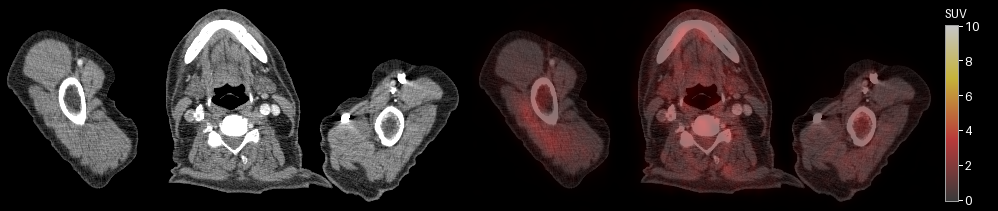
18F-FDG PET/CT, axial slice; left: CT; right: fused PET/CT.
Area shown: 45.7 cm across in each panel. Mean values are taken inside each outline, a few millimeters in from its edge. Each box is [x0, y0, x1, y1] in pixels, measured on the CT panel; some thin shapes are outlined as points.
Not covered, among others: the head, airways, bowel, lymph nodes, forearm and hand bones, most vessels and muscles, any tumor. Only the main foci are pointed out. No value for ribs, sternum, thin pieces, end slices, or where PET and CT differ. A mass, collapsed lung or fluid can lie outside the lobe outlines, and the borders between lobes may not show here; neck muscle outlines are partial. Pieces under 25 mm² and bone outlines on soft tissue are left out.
Level of the middle cervical spine.
Outlined structures:
- Left humerus: [375, 106, 403, 147]; SUVmean 1.6
- Right humerus: [59, 77, 86, 126]; SUVmean 1.3
- Cervical vertebrae (parts of two levels): [220, 115, 246, 135] and [238, 127, 246, 135] and [226, 128, 259, 152] and [209, 130, 220, 141] and [209, 141, 220, 146] and [241, 156, 246, 163]; SUVmean 2.1